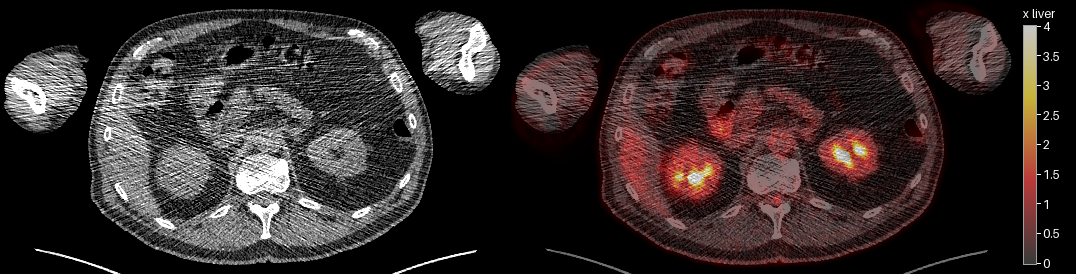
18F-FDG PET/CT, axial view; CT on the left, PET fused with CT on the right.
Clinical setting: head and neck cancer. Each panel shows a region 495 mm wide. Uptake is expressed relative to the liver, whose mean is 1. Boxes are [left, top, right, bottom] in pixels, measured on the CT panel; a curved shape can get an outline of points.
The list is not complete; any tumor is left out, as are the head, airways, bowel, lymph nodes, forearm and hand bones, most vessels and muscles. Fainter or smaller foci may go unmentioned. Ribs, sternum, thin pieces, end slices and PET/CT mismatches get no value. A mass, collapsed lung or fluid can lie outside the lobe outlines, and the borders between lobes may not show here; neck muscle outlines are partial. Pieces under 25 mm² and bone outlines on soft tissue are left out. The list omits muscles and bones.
Abdominal level.
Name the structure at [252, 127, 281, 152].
Aorta, about 0.8 x liver.
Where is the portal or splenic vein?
At [239, 105, 271, 120].
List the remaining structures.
Stomach with its contents: [189, 42, 261, 101]; about 0.2 x liver
IVC: [213, 132, 238, 147]; about 0.7 x liver
Pancreas: [226, 85, 311, 126]; about 0.6 x liver
Left kidney: [305, 130, 364, 178]; about 1.7 x liver
Right kidney: [156, 147, 208, 198]; about 2.4 x liver
Liver: [109, 98, 162, 215]; here 0.8 times the whole liver's mean
Gallbladder: [126, 90, 140, 107]
Left adrenal: [287, 127, 301, 141]
Increased uptake in or close to the left kidney lies at [321, 144, 342, 168] and [341, 140, 356, 157]; brightest of these: peak above the display maximum of 4 x liver. On PET there is increased uptake at [163, 167, 173, 187] and [176, 164, 202, 190], in or next to the right kidney (highest among them: peak above the display maximum of 4 x liver).